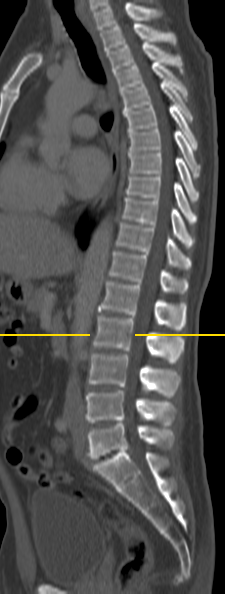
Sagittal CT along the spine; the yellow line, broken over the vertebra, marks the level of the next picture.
The line crosses the L2 vertebral body.
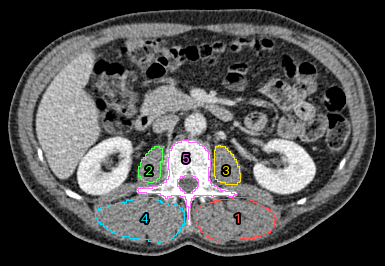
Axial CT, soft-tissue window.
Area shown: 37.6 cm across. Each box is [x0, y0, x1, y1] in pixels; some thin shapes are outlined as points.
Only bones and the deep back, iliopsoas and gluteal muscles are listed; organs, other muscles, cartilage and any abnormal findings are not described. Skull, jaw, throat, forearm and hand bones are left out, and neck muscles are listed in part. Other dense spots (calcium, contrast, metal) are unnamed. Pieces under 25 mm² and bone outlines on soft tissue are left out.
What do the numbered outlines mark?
1: left deep back muscles
2: right psoas
3: left psoas
4: right deep back muscles
5: L2 vertebra
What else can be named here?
Right 12th rib: [66, 190, 79, 198]